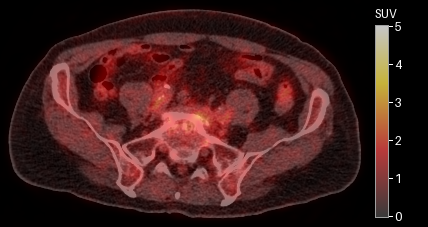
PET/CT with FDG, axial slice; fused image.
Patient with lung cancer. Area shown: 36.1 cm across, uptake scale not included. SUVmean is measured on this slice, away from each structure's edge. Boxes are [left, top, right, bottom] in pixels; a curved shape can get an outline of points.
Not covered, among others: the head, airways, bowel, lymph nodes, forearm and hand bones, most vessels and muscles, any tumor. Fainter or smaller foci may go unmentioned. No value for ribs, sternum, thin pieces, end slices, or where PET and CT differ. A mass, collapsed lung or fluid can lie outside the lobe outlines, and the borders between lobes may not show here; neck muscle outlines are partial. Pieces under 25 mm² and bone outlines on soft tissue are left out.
The slice passes through the pelvis.
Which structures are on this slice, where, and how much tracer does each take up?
Structures:
Left iliac artery: [215, 108, 228, 123]
Right iliac artery: [152, 84, 171, 100]
Left iliac vein: [195, 106, 216, 127]
Right iliac vein: [151, 103, 162, 116]
Left deep back muscles: [183, 180, 216, 204]; SUVmean 0.7
Right deep back muscles: [140, 174, 173, 199]; SUVmean 0.9
Left gluteus maximus: [248, 185, 271, 197]
Right gluteus maximus: [75, 163, 111, 185]; SUVmean 0.6
Left gluteus medius: outline 326,120 328,131 315,156 259,184 246,184 249,172 265,155 302,140; SUVmean 0.8
Right gluteus medius: outline 46,100 53,101 68,117 81,124 110,154 113,171 102,170 54,137 43,117; SUVmean 0.8
Left psoas: [226, 91, 258, 123]; SUVmean 0.9
Left iliacus: [245, 126, 290, 148] and [297, 101, 307, 127]; SUVmean 0.8
Right psoas: [122, 83, 151, 116]; SUVmean 0.9
Right iliacus: [86, 112, 122, 137]; SUVmean 0.8
Left ilium: outline 314,88 321,88 328,97 318,127 295,139 282,140 257,157 239,183 241,193 230,204 222,205 225,197 220,191 219,181 225,172 248,152 262,151 275,141 296,134 308,116; SUVmean 1.2
Right ilium: outline 60,61 68,63 68,94 77,113 87,118 106,138 117,141 124,154 141,166 142,176 133,188 134,196 129,196 117,185 118,169 111,149 84,120 55,100 51,69; SUVmean 1.2
Sacrum: [122, 112, 242, 176] and [191, 166, 207, 179] and [154, 161, 171, 177]; SUVmean 1.3